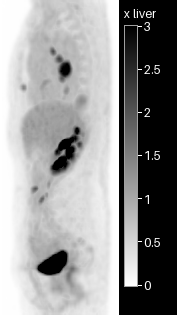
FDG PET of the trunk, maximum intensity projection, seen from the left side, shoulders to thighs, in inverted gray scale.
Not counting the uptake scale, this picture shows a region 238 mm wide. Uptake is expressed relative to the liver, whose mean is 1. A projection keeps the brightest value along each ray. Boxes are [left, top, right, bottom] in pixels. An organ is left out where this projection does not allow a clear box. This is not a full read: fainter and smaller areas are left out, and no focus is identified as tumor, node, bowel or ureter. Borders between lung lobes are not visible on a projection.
From top to bottom:
Liver: [19, 98, 87, 165]; projected value about 1.1 x the liver's mean
Urinary bladder: [34, 249, 67, 275]; peak over 3 x liver, where the scale ends
Kidney region: [48, 124, 86, 183]; peak over 3 x liver, where the scale ends
A focus of increased uptake lies at the level of the chest, at [58, 59, 72, 78]; peak over 3 x liver, where the scale ends. Focal uptake at the level of the chest, at [54, 54, 63, 63]: peak uptake 2.2 times the liver's mean. Focal uptake at the level of the chest, at [49, 47, 56, 55]: peak uptake 2.1 times the liver's mean. A focus of increased uptake lies at the level of the chest, at [58, 75, 65, 82]; peak uptake 2.0 times the liver's mean.